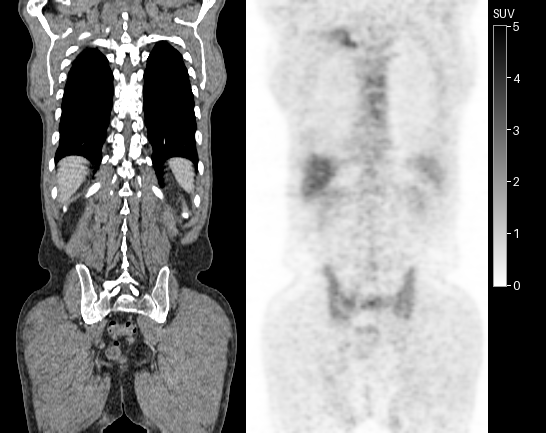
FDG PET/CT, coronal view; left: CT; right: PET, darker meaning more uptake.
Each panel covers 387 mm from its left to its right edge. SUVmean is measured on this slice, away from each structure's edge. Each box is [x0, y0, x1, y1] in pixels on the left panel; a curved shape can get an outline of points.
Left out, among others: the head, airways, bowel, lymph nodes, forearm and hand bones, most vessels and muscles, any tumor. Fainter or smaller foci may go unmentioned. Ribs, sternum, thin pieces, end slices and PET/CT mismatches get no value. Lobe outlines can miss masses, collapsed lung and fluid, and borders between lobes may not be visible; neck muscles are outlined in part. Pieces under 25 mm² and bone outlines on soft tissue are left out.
The plane lies in the back part of the trunk.
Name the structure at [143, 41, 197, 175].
Left lower lobe, SUVmean 0.6.
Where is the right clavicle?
At [56, 0, 61, 1].
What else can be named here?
Sacrum: [113, 294, 154, 318] and outline 116,287 119,287 116,293 108,298 108,312 100,320 94,304 99,301 100,292 105,289 110,294 and [130, 285, 138, 295]; SUVmean 1.9
Liver: [57, 157, 85, 201]
Right gluteus maximus: [25, 296, 105, 432]; SUVmean 0.6
Spleen: [167, 157, 194, 192]; SUVmean 1.7
Left ilium: [152, 266, 168, 321]; SUVmean 1.9
Right ribs: [78, 34, 89, 38] and [96, 39, 107, 46] and [66, 47, 75, 55] and [107, 54, 113, 61] and [62, 60, 68, 68] and [113, 69, 119, 80] and [59, 73, 64, 81] and [115, 86, 118, 96] and [57, 90, 61, 98] and [114, 101, 117, 111] and [56, 109, 59, 119] and [111, 116, 118, 128] and [52, 133, 58, 143] and [108, 135, 112, 141] and [102, 156, 108, 162] and [49, 157, 53, 170] and [87, 182, 99, 196] and [51, 187, 55, 198]
Left deep back muscles: [128, 169, 168, 280] and [128, 6, 145, 40]; SUVmean 0.7
Right ilium: [76, 264, 97, 323]; SUVmean 1.9
Right upper lobe: [76, 49, 91, 57]
Vertebrae (parts of 17 levels): [123, 13, 127, 20] and [123, 22, 126, 29] and [106, 28, 108, 31] and [121, 32, 129, 42] and [108, 36, 145, 55] and [130, 52, 138, 65] and [116, 54, 124, 65] and [118, 73, 138, 89] and [117, 90, 138, 106] and [118, 107, 138, 119] and [118, 122, 122, 130] and [132, 124, 136, 130] and [112, 135, 124, 156] and [130, 135, 140, 158] and [109, 156, 117, 164] and [136, 157, 144, 164] and [117, 159, 134, 177] and [112, 174, 115, 181] and [137, 176, 140, 183] and [118, 182, 131, 194] and [137, 191, 140, 196] and [121, 199, 128, 213] and [122, 219, 125, 233] and [121, 236, 125, 254] and [121, 257, 127, 269] and outline 123,272 126,272 134,281 136,281 136,284 131,280 128,280 127,282 123,282 121,280 109,290 106,286 106,281 115,281 122,275; SUVmean 1.7
Right lower lobe: [54, 49, 112, 168]; SUVmean 0.7
Left gluteus maximus: [136, 289, 227, 432]; SUVmean 0.6
Right deep back muscles: [88, 169, 120, 280] and [102, 9, 122, 42]; SUVmean 0.8
Right gluteus medius: [62, 268, 80, 310]; SUVmean 0.5
Left scapula: outline 202,0 214,0 212,5 207,9 196,26 196,35 201,41 204,62 204,83 202,89 200,87 200,82 203,78 202,54 199,39 194,35 194,28 191,25 180,23 179,21 177,23 175,21 175,19 179,19 180,21 184,22 195,22 202,6; SUVmean 0.9
Left gluteus medius: [170, 272, 179, 293]
Left ribs: [146, 36, 165, 42] and [170, 37, 184, 48] and [141, 52, 147, 61] and [184, 52, 190, 63] and [188, 67, 194, 78] and [137, 69, 142, 81] and [137, 84, 141, 96] and [192, 86, 197, 96] and [138, 103, 141, 113] and [194, 107, 199, 119] and [137, 116, 142, 128] and [196, 131, 201, 143] and [141, 135, 145, 143] and [145, 157, 150, 164] and [199, 161, 201, 173] and [153, 186, 160, 198] and [195, 195, 199, 205] and [183, 214, 187, 216]
Right scapula: outline 29,0 45,0 44,5 41,7 41,14 50,31 59,37 53,41 52,48 48,52 48,70 52,79 51,93 47,70 47,54 51,41 36,15 29,14 27,10 and [62, 28, 70, 36] and [62, 0, 69, 5]; SUVmean 0.7